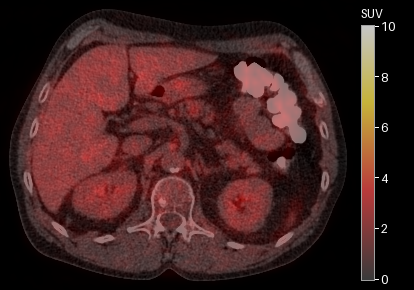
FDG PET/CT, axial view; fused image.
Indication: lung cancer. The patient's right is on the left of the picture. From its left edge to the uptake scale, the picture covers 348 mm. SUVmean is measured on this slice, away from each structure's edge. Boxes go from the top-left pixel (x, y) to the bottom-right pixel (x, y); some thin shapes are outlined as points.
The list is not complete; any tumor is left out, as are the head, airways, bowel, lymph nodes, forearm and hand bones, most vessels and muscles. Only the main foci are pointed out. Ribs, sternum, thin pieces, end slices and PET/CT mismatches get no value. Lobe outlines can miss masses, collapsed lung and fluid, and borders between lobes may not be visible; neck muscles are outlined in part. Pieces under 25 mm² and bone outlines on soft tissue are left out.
The slice passes through the abdomen.
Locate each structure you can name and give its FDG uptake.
| Structure | Location | Uptake |
|---|---|---|
| left adrenal gland | (201, 162) to (221, 174) | - |
| right adrenal gland | (119, 155) to (129, 158) | - |
| left kidney | (218, 178) to (272, 231) | SUVmean 2.2 |
| right kidney | (71, 170) to (137, 218) | SUVmean 2.3 |
| liver | (33, 45) to (214, 211) | SUVmean 2.3 |
| pancreas | (216, 139) to (260, 172) and (178, 99) to (214, 123) | SUVmean 1.9 |
| stomach | (153, 76) to (207, 101) | SUVmean 2.2 |
| aorta | (161, 150) to (184, 171) | SUVmean 1.7 |
| inferior vena cava | (122, 135) to (151, 154) | SUVmean 1.8 |
| portal and splenic vein | (130, 116) to (164, 129) and (192, 122) to (203, 134) and (207, 132) to (212, 137) | SUVmean 1.4 |
| left deep back muscles | (176, 236) to (252, 269) | SUVmean 1.0 |
| right deep back muscles | (82, 235) to (163, 268) | SUVmean 0.8 |
| right psoas | (139, 204) to (144, 212) | - |
| vertebra | outline (165, 176) (178, 176) (191, 186) (194, 195) (191, 218) (199, 227) (211, 232) (212, 237) (195, 232) (185, 240) (184, 235) (176, 231) (182, 218) (171, 211) (161, 213) (158, 222) (164, 229) (152, 238) (148, 238) (143, 229) (128, 231) (128, 227) (138, 226) (150, 218) (153, 189) | SUVmean 1.7 |
| right ribs | (39, 82) to (49, 101) and (30, 118) to (38, 135) and (24, 170) to (30, 191) and (51, 221) to (67, 235) and (95, 235) to (112, 242) | - |
| left ribs | (315, 93) to (324, 105) and (319, 121) to (328, 137) and (322, 172) to (328, 189) and (276, 232) to (292, 245) and (227, 243) to (243, 248) | - |